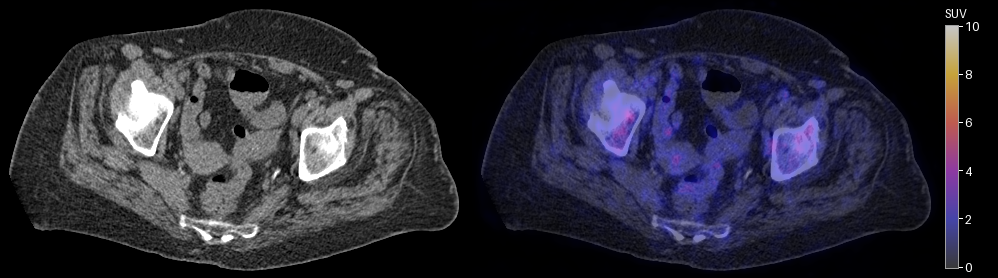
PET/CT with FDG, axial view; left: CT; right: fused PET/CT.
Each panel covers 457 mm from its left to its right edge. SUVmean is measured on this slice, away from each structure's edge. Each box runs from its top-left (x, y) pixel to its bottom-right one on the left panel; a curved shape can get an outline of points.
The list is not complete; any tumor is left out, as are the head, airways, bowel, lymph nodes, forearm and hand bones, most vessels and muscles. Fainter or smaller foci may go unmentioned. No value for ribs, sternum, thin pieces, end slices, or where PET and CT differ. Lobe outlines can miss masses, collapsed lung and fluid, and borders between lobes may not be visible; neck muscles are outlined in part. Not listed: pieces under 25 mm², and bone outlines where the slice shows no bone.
Pelvic level.
Outlined structures:
- Left external iliac or femoral artery: (307, 99) to (318, 109)
- Right external iliac or femoral artery: (164, 70) to (174, 81)
- Left external iliac or femoral vein: (292, 105) to (308, 126)
- Right external iliac or femoral vein: (173, 80) to (183, 98)
- Left gluteus maximus: outline (380, 194) (388, 196) (388, 206) (374, 215) (343, 221) (275, 243) (259, 240) (259, 233) (267, 225) (295, 211) (337, 207); mean SUV 0.6
- Right gluteus maximus: outline (69, 144) (74, 144) (84, 156) (102, 168) (131, 177) (155, 191) (174, 213) (177, 232) (166, 232) (145, 215) (76, 183) (64, 166) (64, 151); mean SUV 0.7
- Left gluteus medius: outline (384, 120) (399, 128) (405, 139) (405, 149) (389, 183) (379, 192) (352, 200) (307, 201) (307, 194) (351, 184) (367, 172) (372, 166) (378, 131); mean SUV 0.6
- Right gluteus medius: (76, 76) to (103, 156) and (121, 160) to (126, 166); mean SUV 0.8
- Left gluteus minimus: outline (367, 116) (374, 119) (375, 126) (365, 163) (342, 180) (329, 181) (329, 177) (352, 158); mean SUV 0.7
- Right gluteus minimus: outline (104, 77) (108, 79) (105, 98) (109, 116) (125, 137) (128, 147) (113, 143) (99, 121) (96, 97); mean SUV 0.9
- Left iliopsoas muscle: (306, 93) to (363, 123); mean SUV 1.2
- Right iliopsoas muscle: (130, 59) to (171, 93); mean SUV 1.2
- Left iliac bone and acetabulum: (298, 117) to (348, 181); mean SUV 2.3
- Right iliac bone and acetabulum: (116, 80) to (172, 155); mean SUV 2.1
- Sacrum: (179, 214) to (257, 241); mean SUV 1.2
- Right femur: (121, 95) to (140, 116)